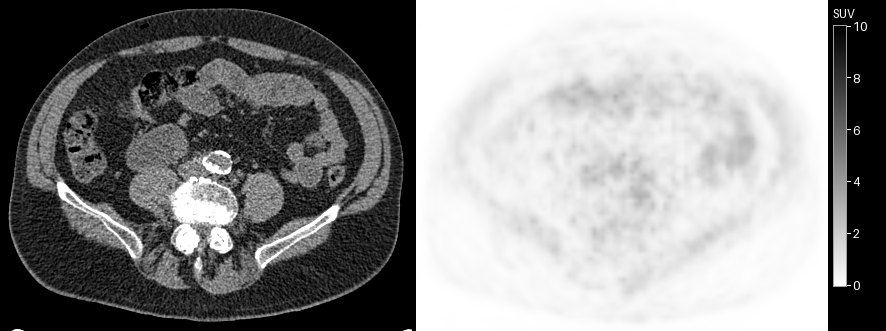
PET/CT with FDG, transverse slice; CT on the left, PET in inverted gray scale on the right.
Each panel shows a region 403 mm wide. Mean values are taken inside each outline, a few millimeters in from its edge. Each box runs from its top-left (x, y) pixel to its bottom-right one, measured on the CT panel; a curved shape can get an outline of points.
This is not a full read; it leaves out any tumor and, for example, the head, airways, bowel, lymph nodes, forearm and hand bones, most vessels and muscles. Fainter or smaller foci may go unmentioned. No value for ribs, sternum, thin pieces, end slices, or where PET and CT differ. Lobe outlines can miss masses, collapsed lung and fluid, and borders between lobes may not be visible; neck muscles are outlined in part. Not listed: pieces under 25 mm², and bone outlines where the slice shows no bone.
Level of the iliac crests.
Anatomy and uptake:
- Left common iliac artery: (218, 160) to (230, 173)
- Right common iliac artery: (200, 153) to (219, 170)
- Right common iliac vein: (180, 163) to (196, 175)
- Left deep back muscles: (206, 254) to (254, 292); SUVmean 1.1
- Right deep back muscles: (144, 242) to (191, 285); SUVmean 0.7
- Left gluteus medius: outline (326, 228) (331, 229) (331, 235) (325, 244) (307, 255) (281, 259) (298, 243) (316, 236)
- Right gluteus medius: outline (63, 203) (93, 217) (114, 234) (120, 242) (119, 250) (77, 230) (61, 213); SUVmean 0.7
- Left psoas: (244, 174) to (280, 219); SUVmean 0.9
- Right psoas: (131, 168) to (173, 212); SUVmean 0.9
- Right iliacus: (106, 208) to (122, 219)
- Left ilium: outline (337, 203) (336, 218) (284, 248) (262, 269) (258, 267) (255, 259) (258, 248) (313, 222); SUVmean 1.4
- Right ilium: outline (57, 180) (62, 180) (86, 205) (133, 231) (142, 243) (139, 258) (132, 258) (123, 242) (102, 222) (60, 198); SUVmean 1.2
- Vertebrae (parts of two levels): (176, 177) to (237, 222) and (171, 225) to (191, 247) and (212, 228) to (231, 248) and (180, 231) to (197, 253) and (211, 236) to (227, 252) and (195, 257) to (200, 269); SUVmean 1.5